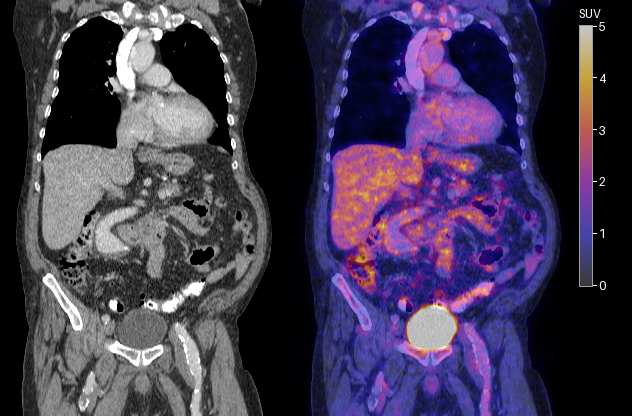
FDG PET/CT, coronal slice; left: CT; right: fused PET/CT.
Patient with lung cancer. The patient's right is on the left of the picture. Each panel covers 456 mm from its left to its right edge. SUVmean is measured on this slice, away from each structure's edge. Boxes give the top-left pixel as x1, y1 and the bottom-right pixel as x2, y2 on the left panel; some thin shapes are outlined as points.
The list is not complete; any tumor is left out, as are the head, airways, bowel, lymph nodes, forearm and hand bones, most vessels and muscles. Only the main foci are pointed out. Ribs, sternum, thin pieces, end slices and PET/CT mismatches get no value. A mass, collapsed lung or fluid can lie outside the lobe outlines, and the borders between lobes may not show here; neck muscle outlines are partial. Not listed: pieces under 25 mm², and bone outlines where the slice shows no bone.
The plane lies in the middle of the trunk.
[{"structure": "urinary bladder", "location": "x1=118 y1=311 x2=165 y2=348", "uptake": "peak above SUV 5, the top of the scale"}, {"structure": "liver", "location": "x1=42 y1=144 x2=133 y2=248", "uptake": "SUVmean 2.7"}, {"structure": "left lower lobe", "location": "x1=209 y1=124 x2=228 y2=143 and x1=226 y1=148 x2=231 y2=153"}, {"structure": "right lower lobe", "location": "x1=41 y1=94 x2=119 y2=156", "uptake": "SUVmean 0.4, well below the liver"}, {"structure": "right middle lobe", "location": "x1=58 y1=75 x2=116 y2=100", "uptake": "SUVmean 0.5, well below the liver"}, {"structure": "left upper lobe", "location": "x1=160 y1=24 x2=226 y2=125 and x1=218 y1=141 x2=230 y2=149", "uptake": "SUVmean 0.5, well below the liver"}, {"structure": "right upper lobe", "location": "x1=58 y1=17 x2=121 y2=80", "uptake": "SUVmean 0.5, well below the liver"}, {"structure": "pancreas", "location": "x1=138 y1=212 x2=153 y2=229 and x1=162 y1=182 x2=180 y2=196", "uptake": "SUVmean 2.0, below the liver"}, {"structure": "stomach", "location": "x1=143 y1=154 x2=192 y2=175", "uptake": "SUVmean 2.3; in or next to it: peak SUV 4.2 in this picture"}, {"structure": "myocardium", "location": "outline 176,94 189,94 197,97 212,112 214,126 205,140 197,141 196,143 167,143 154,136 152,120 168,135 180,137 181,139 199,135 207,128 209,123 207,114 191,100 181,100 172,104 165,102 167,97 175,96", "uptake": "SUVmean 1.6, below the liver"}, {"structure": "left atrium", "location": "x1=137 y1=101 x2=142 y2=108"}, {"structure": "right atrium", "location": "x1=120 y1=107 x2=149 y2=138", "uptake": "SUVmean 1.8, below the liver"}, {"structure": "left ventricle", "location": "x1=151 y1=101 x2=208 y2=138", "uptake": "SUVmean 2.0, below the liver"}, {"structure": "aorta", "location": "x1=129 y1=41 x2=153 y2=72 and outline 134,206 136,208 134,213 127,216 117,216 107,229 98,228 99,221 106,215 117,210 133,208 and x1=150 y1=99 x2=156 y2=104", "uptake": "SUVmean 2.0, below the liver"}, {"structure": "left external iliac or femoral artery", "location": "x1=175 y1=322 x2=199 y2=370", "uptake": "SUVmean 1.7, below the liver"}, {"structure": "right iliac artery", "location": "x1=101 y1=315 x2=109 y2=323"}, {"structure": "left external iliac or femoral vein", "location": "x1=169 y1=330 x2=186 y2=366", "uptake": "SUVmean 1.5, below the liver"}, {"structure": "right iliac or femoral vein", "location": "x1=104 y1=320 x2=114 y2=334", "uptake": "SUVmean 1.3, below the liver"}, {"structure": "inferior vena cava", "location": "x1=115 y1=122 x2=136 y2=156", "uptake": "SUVmean 1.8, below the liver"}, {"structure": "portal and splenic vein", "location": "x1=96 y1=180 x2=114 y2=190 and x1=157 y1=191 x2=169 y2=200 and x1=117 y1=193 x2=123 y2=198"}, {"structure": "pulmonary artery", "location": "x1=140 y1=64 x2=170 y2=85", "uptake": "SUVmean 1.8, below the liver"}, {"structure": "right gluteus medius", "location": "x1=42 y1=304 x2=48 y2=323"}, {"structure": "right gluteus minimus", "location": "x1=47 y1=289 x2=63 y2=334", "uptake": "SUVmean 0.7"}, {"structure": "left iliopsoas", "location": "x1=198 y1=315 x2=213 y2=348"}, {"structure": "right iliopsoas", "location": "outline 65,290 97,315 100,320 100,329 97,333 91,336 85,333 82,317 68,299 and x1=67 y1=354 x2=86 y2=374", "uptake": "SUVmean 0.9"}, {"structure": "left pubic bone", "location": "x1=142 y1=345 x2=163 y2=364", "uptake": "SUVmean 2.0"}, {"structure": "right ilium", "location": "outline 46,274 53,275 59,288 78,311 81,319 81,329 73,329 70,317 59,303 56,294 43,282 42,279", "uptake": "SUVmean 1.6"}, {"structure": "right pubic bone", "location": "x1=109 y1=341 x2=139 y2=364", "uptake": "SUVmean 2.3"}, {"structure": "left clavicle", "location": "x1=161 y1=6 x2=166 y2=18"}, {"structure": "right clavicle", "location": "x1=123 y1=2 x2=132 y2=18", "uptake": "SUVmean 2.2"}, {"structure": "sternum", "location": "x1=136 y1=13 x2=157 y2=20"}, {"structure": "right ribs", "location": "x1=101 y1=11 x2=122 y2=23 and x1=77 y1=19 x2=85 y2=25 and x1=62 y1=34 x2=69 y2=40 and x1=56 y1=51 x2=61 y2=59 and x1=54 y1=71 x2=58 y2=80 and x1=52 y1=88 x2=57 y2=96 and x1=45 y1=107 x2=50 y2=117 and x1=40 y1=127 x2=44 y2=138 and x1=37 y1=154 x2=40 y2=160 and x1=35 y1=184 x2=39 y2=190"}, {"structure": "left ribs", "location": "x1=165 y1=13 x2=183 y2=27 and x1=192 y1=21 x2=200 y2=27 and x1=211 y1=37 x2=218 y2=44 and x1=220 y1=52 x2=226 y2=61 and x1=225 y1=73 x2=228 y2=83 and x1=226 y1=92 x2=230 y2=102 and x1=227 y1=114 x2=233 y2=125 and x1=231 y1=139 x2=235 y2=149 and x1=232 y1=161 x2=236 y2=168"}]
There is increased uptake outside the named organs at x1=80 y1=270 x2=83 y2=273 and x1=68 y1=257 x2=72 y2=259 (brightest of these: peak SUV 4.6 in this picture).